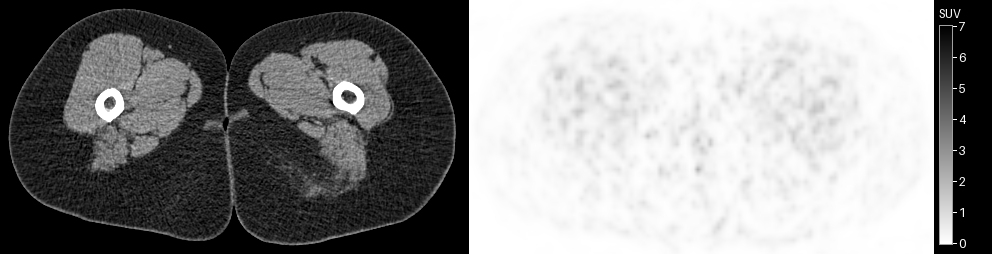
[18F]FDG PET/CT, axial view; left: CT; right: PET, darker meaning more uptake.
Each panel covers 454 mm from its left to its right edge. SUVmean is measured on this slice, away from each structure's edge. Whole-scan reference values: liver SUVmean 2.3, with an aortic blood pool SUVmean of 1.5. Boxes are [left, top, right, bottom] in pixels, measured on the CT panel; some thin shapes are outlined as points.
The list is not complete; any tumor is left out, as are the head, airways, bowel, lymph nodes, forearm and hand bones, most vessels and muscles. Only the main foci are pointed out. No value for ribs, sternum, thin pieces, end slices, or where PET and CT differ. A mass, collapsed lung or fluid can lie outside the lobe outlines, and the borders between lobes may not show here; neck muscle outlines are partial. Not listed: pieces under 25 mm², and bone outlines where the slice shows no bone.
Upper thighs.
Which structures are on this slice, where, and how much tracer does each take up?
| Structure | Location | Uptake |
|---|---|---|
| left gluteus maximus | [322, 122, 360, 166] | mean SUV 0.7 |
| right gluteus maximus | [98, 139, 121, 164] | mean SUV 0.5 |
| left femur | [333, 81, 364, 113] | mean SUV 0.8 |
| right femur | [95, 88, 123, 121] | mean SUV 0.8 |